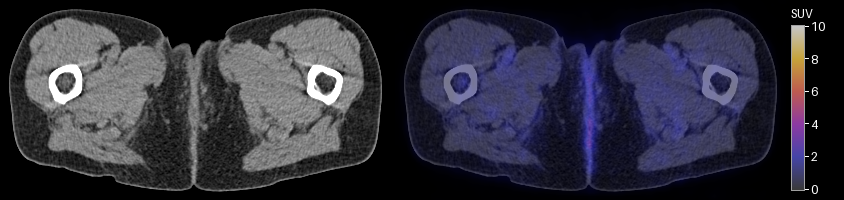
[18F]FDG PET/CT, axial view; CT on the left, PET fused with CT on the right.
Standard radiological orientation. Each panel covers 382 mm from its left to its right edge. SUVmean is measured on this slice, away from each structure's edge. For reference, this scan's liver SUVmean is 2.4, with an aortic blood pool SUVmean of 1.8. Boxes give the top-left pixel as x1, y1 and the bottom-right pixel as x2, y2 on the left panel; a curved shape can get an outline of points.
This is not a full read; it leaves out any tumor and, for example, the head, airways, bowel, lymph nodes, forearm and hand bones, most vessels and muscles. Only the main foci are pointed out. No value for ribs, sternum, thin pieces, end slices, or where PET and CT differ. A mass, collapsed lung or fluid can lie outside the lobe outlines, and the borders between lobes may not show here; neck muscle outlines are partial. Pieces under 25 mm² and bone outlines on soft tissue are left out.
Upper thighs.
| Structure | Location | Uptake |
|---|---|---|
| left gluteus maximus | x1=247 y1=116 x2=337 y2=169 | SUVmean 0.8 |
| right gluteus maximus | x1=51 y1=117 x2=137 y2=163 | SUVmean 0.7 |
| left femur | x1=307 y1=65 x2=342 y2=104 | SUVmean 0.8 |
| right femur | x1=48 y1=64 x2=81 y2=104 | SUVmean 1.0 |